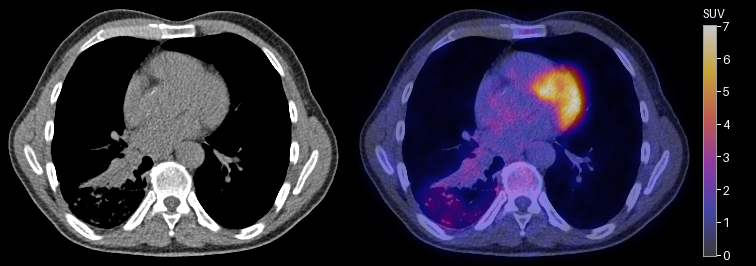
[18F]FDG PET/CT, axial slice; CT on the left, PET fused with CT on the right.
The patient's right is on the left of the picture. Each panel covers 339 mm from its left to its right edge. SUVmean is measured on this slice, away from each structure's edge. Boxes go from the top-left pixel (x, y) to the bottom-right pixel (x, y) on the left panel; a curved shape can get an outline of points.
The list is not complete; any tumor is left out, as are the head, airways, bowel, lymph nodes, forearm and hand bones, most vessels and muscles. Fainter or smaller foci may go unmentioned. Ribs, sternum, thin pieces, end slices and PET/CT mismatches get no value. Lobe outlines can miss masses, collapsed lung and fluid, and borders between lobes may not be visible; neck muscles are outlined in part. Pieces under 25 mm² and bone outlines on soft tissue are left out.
The slice passes through the chest.
On this slice:
- Left lower lobe: (195, 116) to (289, 227); SUVmean about 0.5
- Right lower lobe: (64, 197) to (140, 229) and (58, 168) to (99, 186) and (137, 158) to (152, 183); SUVmean about 1.9 away from the focus
- Right middle lobe: (52, 48) to (149, 175); SUVmean about 0.5
- Left upper lobe: (162, 33) to (288, 138); SUVmean about 0.5
- Right upper lobe: (69, 38) to (154, 75); SUVmean about 0.3
- Myocardium: (182, 71) to (229, 123); SUVmean about 6.2
- Left atrium: (136, 108) to (200, 153); SUVmean about 1.6
- Right atrium: (121, 73) to (143, 123); SUVmean about 1.6
- Left ventricle: (181, 94) to (201, 112) and (206, 94) to (211, 101)
- Right ventricle: (150, 51) to (205, 87); SUVmean about 1.9
- Aorta: (142, 87) to (177, 115) and (176, 141) to (205, 167); SUVmean about 1.7
- Left deep back muscles: (176, 219) to (215, 243); SUVmean about 0.9
- Right deep back muscles: (130, 218) to (166, 241); SUVmean about 0.9
- Left scapula: outline (314, 151) (317, 152) (316, 161) (299, 191) (293, 193) (300, 174)
- Right scapula: (25, 145) to (42, 174)
- Sternum: (157, 24) to (193, 37)
- Vertebrae (parts of two levels): (152, 162) to (191, 210) and (162, 213) to (180, 227); SUVmean about 1.9
- Right ribs: (81, 31) to (100, 50) and (50, 84) to (60, 103) and (45, 122) to (52, 140) and (47, 164) to (57, 190) and outline (150, 191) (155, 198) (140, 222) (131, 228) (125, 228) and (67, 215) to (101, 240)
- Left ribs: (264, 50) to (283, 75) and (289, 102) to (295, 121) and (290, 142) to (297, 163) and (275, 184) to (288, 210) and outline (192, 191) (203, 210) (217, 225) (217, 229) (214, 230) (199, 221) (195, 210) (188, 201) (188, 196) and (235, 224) to (262, 238)
Focal uptake in the right lower lobe, at (91, 219) to (99, 225): peak SUV 2.9 in this picture.